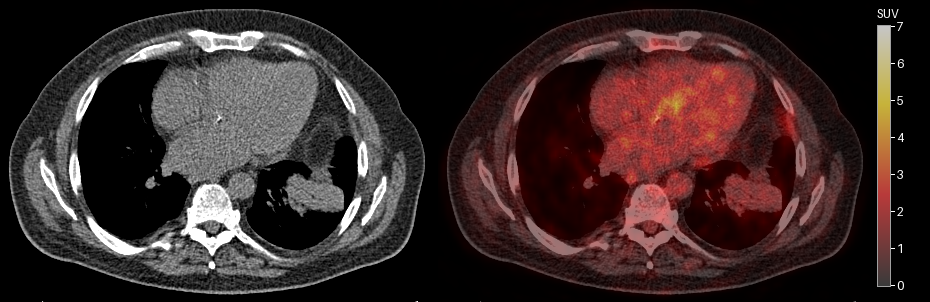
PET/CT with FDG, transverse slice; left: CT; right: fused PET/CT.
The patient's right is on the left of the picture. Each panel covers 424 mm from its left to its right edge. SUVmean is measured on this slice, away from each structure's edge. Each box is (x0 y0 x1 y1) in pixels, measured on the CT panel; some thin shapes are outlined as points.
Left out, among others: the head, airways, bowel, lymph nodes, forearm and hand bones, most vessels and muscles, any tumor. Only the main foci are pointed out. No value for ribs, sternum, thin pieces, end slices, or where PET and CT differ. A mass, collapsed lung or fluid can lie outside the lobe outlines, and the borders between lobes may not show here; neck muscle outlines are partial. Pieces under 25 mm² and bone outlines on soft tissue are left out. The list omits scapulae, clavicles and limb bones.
Thoracic level.
Outlined structures:
- Left lower lobe: (246 155 356 249); SUVmean about 0.7
- Right lower lobe: (78 124 188 239); SUVmean about 0.7
- Right middle lobe: (81 60 165 152); SUVmean about 0.4
- Left upper lobe: (328 136 354 181) and (305 164 311 174)
- Myocardium: outline 289,63 301,64 313,73 316,92 310,114 287,146 273,154 254,157 251,150 270,143 294,122 305,102 308,76 289,69 260,83 239,102 217,103 252,76; SUVmean about 2.0
- Left atrium: (171 124 248 174); SUVmean about 2.0
- Right atrium: (151 78 202 131); SUVmean about 1.9
- Left ventricle: (215 70 307 151); SUVmean about 2.4
- Right ventricle: (183 56 281 103); SUVmean about 1.8
- Aorta: (228 172 256 199); SUVmean about 1.9
- Left deep back muscles: (217 246 261 269); SUVmean about 0.7
- Right deep back muscles: (162 243 205 266); SUVmean about 0.8
- Sternum: (206 33 241 51)
- Vertebrae (parts of three levels): (192 185 232 225) and (193 229 203 233) and (190 231 231 253) and (175 241 182 247) and (209 261 214 268); SUVmean about 1.6
- Right ribs: (123 47 151 63) and (77 80 96 122) and (69 155 79 194) and outline 89,218 111,237 142,249 125,254 111,248 95,234 and (181 220 191 233) and (145 234 169 248)
- Left ribs: (291 47 304 55) and (337 81 354 114) and (359 143 367 175) and (339 198 359 234) and (232 212 250 245) and (255 244 278 258)